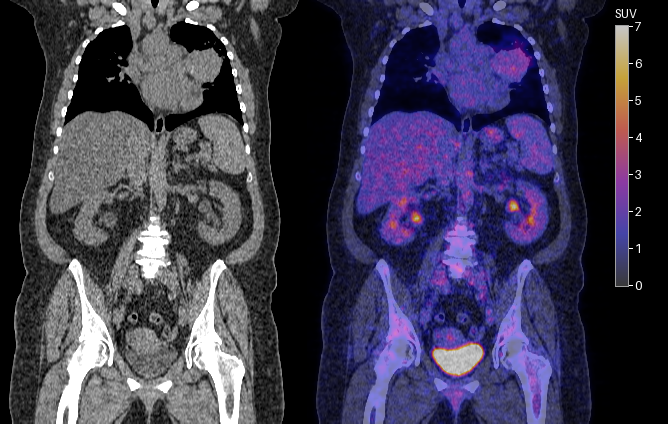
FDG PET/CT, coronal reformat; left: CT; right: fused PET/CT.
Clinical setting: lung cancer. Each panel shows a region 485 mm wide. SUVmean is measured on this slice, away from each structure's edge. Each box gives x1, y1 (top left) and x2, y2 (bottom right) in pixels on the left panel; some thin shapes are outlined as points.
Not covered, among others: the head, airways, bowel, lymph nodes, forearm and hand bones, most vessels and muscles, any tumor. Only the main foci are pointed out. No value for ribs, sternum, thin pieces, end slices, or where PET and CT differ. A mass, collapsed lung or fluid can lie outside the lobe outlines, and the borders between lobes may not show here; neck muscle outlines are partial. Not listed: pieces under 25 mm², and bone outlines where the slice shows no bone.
The plane lies in the middle of the trunk.
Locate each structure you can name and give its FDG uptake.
| Structure | Location | Uptake |
|---|---|---|
| left adrenal gland | x1=171 y1=154 x2=186 y2=173 | - |
| right adrenal gland | x1=123 y1=174 x2=126 y2=179 | - |
| urinary bladder | x1=125 y1=343 x2=176 y2=376 | peak over SUV 7, where the scale ends |
| left kidney | x1=198 y1=180 x2=241 y2=243 | SUVmean about 2.3 |
| right kidney | x1=73 y1=189 x2=109 y2=245 | SUVmean about 2.5 |
| liver | x1=48 y1=111 x2=139 y2=213 and x1=144 y1=133 x2=151 y2=155 | SUVmean about 2.0 |
| left lower lobe | outline 215,99 236,99 242,123 233,117 231,113 210,112 187,119 184,123 180,123 170,130 165,127 166,116 183,116 184,114 192,113 201,105 | SUVmean about 0.4 |
| right lower lobe | x1=65 y1=90 x2=151 y2=128 | SUVmean about 0.3 |
| right middle lobe | x1=73 y1=69 x2=135 y2=93 | SUVmean about 0.7 |
| left upper lobe | x1=171 y1=23 x2=225 y2=55 and x1=203 y1=56 x2=236 y2=104 and x1=203 y1=84 x2=209 y2=85 | SUVmean about 0.5 |
| right upper lobe | x1=79 y1=26 x2=130 y2=74 | SUVmean about 0.5 |
| pancreas | x1=202 y1=161 x2=215 y2=170 and x1=195 y1=163 x2=197 y2=166 | - |
| spleen | x1=198 y1=116 x2=245 y2=173 | SUVmean about 1.9 |
| stomach | x1=173 y1=128 x2=197 y2=145 | SUVmean about 2.2 |
| left thyroid lobe | x1=155 y1=0 x2=167 y2=14 | SUVmean about 1.2 |
| right thyroid lobe | x1=142 y1=0 x2=152 y2=12 | SUVmean about 1.1 |
| myocardium | x1=183 y1=81 x2=200 y2=110 | SUVmean about 1.3 |
| left atrium | x1=143 y1=71 x2=186 y2=106 | SUVmean about 1.6 |
| aorta | x1=152 y1=161 x2=167 y2=207 and x1=147 y1=36 x2=167 y2=52 | SUVmean about 1.9 |
| right iliac artery | x1=123 y1=280 x2=127 y2=288 | - |
| left iliac vein | x1=158 y1=266 x2=177 y2=290 and x1=178 y1=306 x2=186 y2=325 | SUVmean about 1.8 |
| right iliac vein | x1=127 y1=263 x2=136 y2=286 and x1=113 y1=310 x2=122 y2=324 | SUVmean about 1.8 |
| inferior vena cava | x1=126 y1=122 x2=148 y2=188 and x1=147 y1=105 x2=153 y2=112 | SUVmean about 1.8 |
| portal and splenic vein | outline 201,144 206,150 208,150 209,155 207,157 198,158 197,160 196,158 185,160 184,158 187,156 196,154 201,149 | - |
| pulmonary artery | x1=145 y1=47 x2=179 y2=70 | SUVmean about 1.5 |
| left gluteus medius | x1=219 y1=272 x2=247 y2=346 | SUVmean about 0.7 |
| right gluteus medius | x1=44 y1=272 x2=73 y2=352 | SUVmean about 0.7 |
| left gluteus minimus | outline 215,302 219,304 222,322 226,333 231,338 233,345 231,350 227,348 225,341 218,335 215,317 213,316 213,304 | SUVmean about 0.8 |
| right gluteus minimus | x1=63 y1=293 x2=80 y2=344 | SUVmean about 0.9 |
| left iliopsoas | x1=176 y1=257 x2=210 y2=320 | SUVmean about 1.0 |
| right iliopsoas | outline 130,238 128,260 118,283 117,292 111,300 109,318 106,322 103,322 86,295 83,274 87,272 92,282 104,289 110,282 112,270 119,258 119,253 | SUVmean about 0.9 |
| left ilium and acetabulum | outline 218,259 221,259 226,266 217,280 217,284 214,287 214,295 212,296 212,316 214,317 212,319 212,327 220,342 219,344 218,342 217,344 204,342 196,350 192,350 190,353 191,365 187,367 185,349 187,348 193,325 208,297 211,286 211,270 | SUVmean about 1.6 |
| left pubic bone | x1=154 y1=379 x2=170 y2=391 | SUVmean about 1.1 |
| right ilium and acetabulum | outline 72,259 78,261 85,295 109,334 113,353 111,365 107,363 109,356 105,357 107,353 99,344 79,340 82,329 81,302 76,281 73,274 67,269 | SUVmean about 1.9 |
| right pubic bone | x1=127 y1=377 x2=140 y2=389 | - |
| left clavicle | x1=187 y1=2 x2=197 y2=10 | - |
| right clavicle | x1=113 y1=2 x2=125 y2=14 | - |
| left femur | x1=193 y1=341 x2=243 y2=423 | SUVmean about 1.5 |
| right femur | x1=56 y1=340 x2=106 y2=423 | SUVmean about 1.2 |
| vertebrae (parts of three levels) | x1=144 y1=227 x2=163 y2=234 and x1=141 y1=238 x2=165 y2=256 and x1=141 y1=259 x2=161 y2=275 | SUVmean about 1.8 |
| right ribs | x1=112 y1=21 x2=123 y2=27 and x1=95 y1=28 x2=102 y2=33 and x1=82 y1=39 x2=88 y2=48 and x1=76 y1=56 x2=80 y2=63 and x1=73 y1=75 x2=76 y2=82 and x1=68 y1=90 x2=71 y2=98 and x1=62 y1=107 x2=65 y2=115 and x1=56 y1=128 x2=59 y2=136 and x1=53 y1=146 x2=57 y2=153 and x1=48 y1=171 x2=52 y2=179 | - |
| left ribs | x1=185 y1=19 x2=196 y2=23 and x1=207 y1=24 x2=214 y2=29 and x1=220 y1=38 x2=226 y2=44 and x1=227 y1=53 x2=231 y2=59 and x1=232 y1=69 x2=236 y2=76 and x1=236 y1=84 x2=240 y2=93 and x1=240 y1=103 x2=245 y2=112 and x1=244 y1=124 x2=247 y2=132 and x1=246 y1=146 x2=248 y2=153 and x1=248 y1=173 x2=251 y2=181 | - |
Increased uptake in or close to the left kidney lies at x1=202 y1=201 x2=210 y2=211 and x1=220 y1=216 x2=225 y2=224; brightest of these: peak over SUV 7, where the scale ends. On PET there is increased uptake at x1=84 y1=223 x2=87 y2=226, x1=95 y1=199 x2=97 y2=202 and x1=105 y1=212 x2=112 y2=220, in or next to the right kidney (highest among them: peak SUV 6.7 in this picture).
There is a focus of increased uptake in the chest, left of the midline (peak SUV 3.4 in this picture), at x1=203 y1=66 x2=208 y2=72. There is a focus of increased uptake in the chest, left of the midline, next to the left upper lobe (peak SUV 2.9 in this picture), at x1=211 y1=51 x2=216 y2=55.